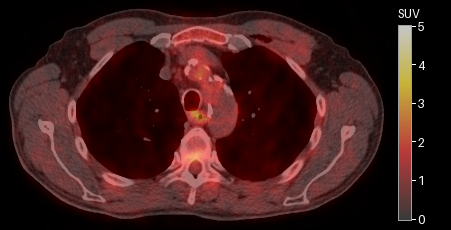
FDG PET/CT, axial view; PET fused with CT.
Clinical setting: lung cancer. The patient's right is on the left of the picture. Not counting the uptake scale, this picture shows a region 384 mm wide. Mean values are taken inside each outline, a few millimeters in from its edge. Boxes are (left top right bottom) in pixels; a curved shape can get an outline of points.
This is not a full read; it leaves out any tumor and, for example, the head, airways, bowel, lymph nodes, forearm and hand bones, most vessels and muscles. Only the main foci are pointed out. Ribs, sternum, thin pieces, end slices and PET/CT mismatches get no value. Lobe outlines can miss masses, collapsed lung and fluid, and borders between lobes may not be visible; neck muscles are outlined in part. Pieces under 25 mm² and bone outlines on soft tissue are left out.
Chest.
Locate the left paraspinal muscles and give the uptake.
At (198 183 232 203); mean SUV 1.0.
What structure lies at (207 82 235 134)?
Aorta, mean SUV 1.1.
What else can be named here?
Right ribs: (90 53 112 77) and (69 101 75 123) and (76 138 86 158) and (169 153 179 168) and (104 173 132 185)
Vertebrae (parts of two levels): (181 129 209 145) and (160 146 228 186) and (189 189 195 203); mean SUV 1.4
Right paraspinal muscles: (153 183 188 202); mean SUV 0.6
Upper lobe of the left lung: (216 47 316 178); mean SUV 0.6
Lower lobe of the left lung: (229 167 260 180)
Upper lobe of the right lung: (76 42 185 177); mean SUV 0.5
Right scapula: outline 40,120 49,121 53,125 53,147 64,166 86,189 100,196 102,200 83,197 81,185 56,159 49,136 39,127
Sternum: (171 26 228 44)
Left scapula: outline 344,126 353,126 354,131 344,141 343,150 333,165 310,183 306,190 307,201 285,204 287,197 300,195 308,183 326,169 339,153 341,129
Left ribs: (287 59 305 78) and (317 96 325 115) and (310 127 320 149) and (212 152 221 169) and (280 161 302 182)
There is a focus of increased uptake in the chest, near the midline (SUV up to 3.1 here), at (192 111 201 119).